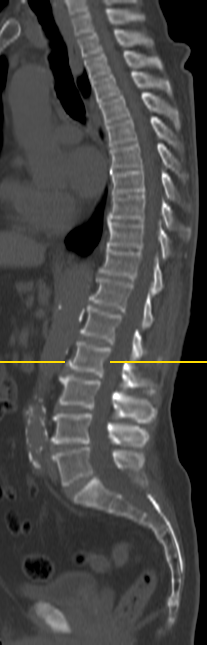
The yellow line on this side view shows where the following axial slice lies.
Level: L2.
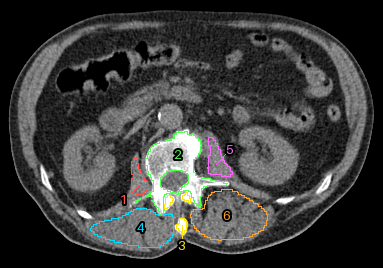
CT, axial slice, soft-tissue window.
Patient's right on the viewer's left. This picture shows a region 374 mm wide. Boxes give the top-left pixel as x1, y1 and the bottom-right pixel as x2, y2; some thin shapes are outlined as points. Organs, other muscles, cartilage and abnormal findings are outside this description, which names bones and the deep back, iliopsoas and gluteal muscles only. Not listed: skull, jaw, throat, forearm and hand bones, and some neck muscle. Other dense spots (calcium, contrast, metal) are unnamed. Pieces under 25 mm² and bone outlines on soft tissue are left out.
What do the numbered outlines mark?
1: right psoas
2: L2 vertebra
3: L1 vertebra
4: right deep back muscles
5: left psoas
6: left deep back muscles
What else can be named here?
Left 11th rib: x1=318 y1=174 x2=330 y2=191
Left 12th rib: x1=278 y1=197 x2=294 y2=202
Right 11th rib: x1=41 y1=164 x2=50 y2=188
Right 12th rib: x1=77 y1=211 x2=90 y2=217